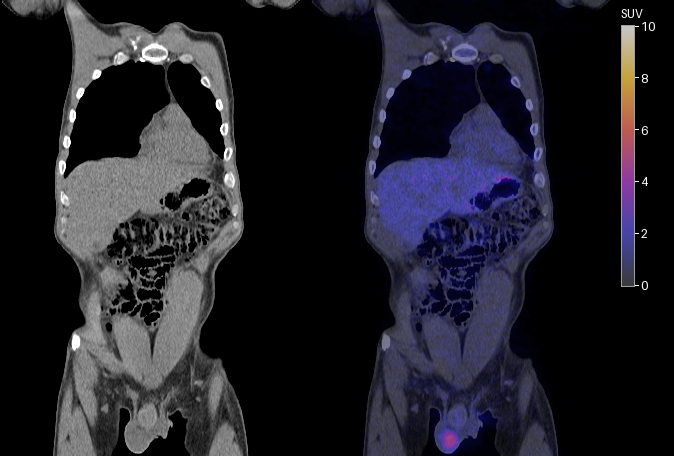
18F-FDG PET/CT, coronal slice; CT on the left, PET fused with CT on the right.
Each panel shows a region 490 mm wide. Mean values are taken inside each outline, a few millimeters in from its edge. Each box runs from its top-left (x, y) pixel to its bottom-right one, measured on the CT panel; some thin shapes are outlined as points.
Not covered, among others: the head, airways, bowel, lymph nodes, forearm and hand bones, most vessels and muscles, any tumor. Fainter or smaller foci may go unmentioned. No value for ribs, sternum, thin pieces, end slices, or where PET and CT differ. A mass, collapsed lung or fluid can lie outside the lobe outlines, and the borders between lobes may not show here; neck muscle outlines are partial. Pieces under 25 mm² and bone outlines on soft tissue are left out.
The plane lies in the front part of the trunk.
Anatomy and uptake:
- Gallbladder: (93, 242) to (98, 250)
- Liver: (66, 158) to (198, 252); SUVmean 1.7
- Left lower lobe: (218, 154) to (221, 157)
- Right lower lobe: (65, 139) to (99, 175); SUVmean 0.3
- Right middle lobe: (71, 109) to (150, 157); SUVmean 0.3
- Left upper lobe: (168, 64) to (223, 153); SUVmean 0.3
- Right upper lobe: (77, 62) to (168, 115); SUVmean 0.4
- Stomach: (141, 178) to (213, 213); SUVmean 1.4
- Myocardium: (192, 139) to (206, 157)
- Right atrium: (141, 124) to (149, 140)
- Right ventricle: (148, 105) to (206, 164); SUVmean 1.0
- Right iliopsoas: (80, 357) to (97, 387); SUVmean 0.5
- Right ilium: (72, 334) to (79, 348)
- Sternum: (142, 43) to (167, 63)
- Right ribs: (115, 53) to (120, 59) and (93, 71) to (100, 78) and (77, 88) to (83, 98) and (70, 111) to (75, 121) and (63, 137) to (69, 147) and (60, 161) to (64, 174) and (61, 191) to (67, 202)
- Left ribs: (201, 77) to (208, 87) and (216, 99) to (221, 110) and (220, 124) to (226, 134) and (223, 148) to (231, 160) and (225, 175) to (234, 185)
There is a focus of increased uptake in the region below the hip bones, near the midline (peak SUV 4.8 in this picture), at (135, 435) to (143, 446).